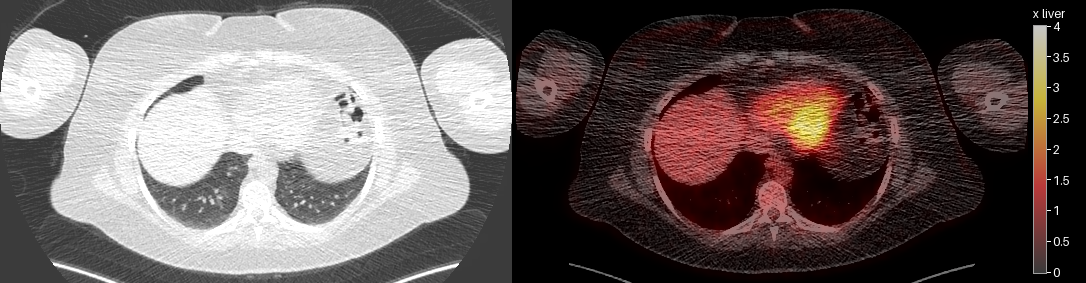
18F-FDG PET/CT, transverse slice (lung window); CT on the left, PET fused with CT on the right.
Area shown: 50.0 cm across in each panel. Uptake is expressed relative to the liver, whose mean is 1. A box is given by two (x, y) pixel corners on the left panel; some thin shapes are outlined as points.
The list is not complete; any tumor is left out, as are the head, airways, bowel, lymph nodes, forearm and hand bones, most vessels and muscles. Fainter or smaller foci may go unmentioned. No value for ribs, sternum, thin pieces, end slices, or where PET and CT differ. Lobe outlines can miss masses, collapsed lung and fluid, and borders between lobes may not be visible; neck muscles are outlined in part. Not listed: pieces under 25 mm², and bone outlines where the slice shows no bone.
Lower chest and upper abdomen.
The liver is at (140, 92)-(221, 180), mean uptake on this slice 1.0 times the whole liver's mean. The left lower lobe is at (275, 157)-(370, 225), mean uptake 0.2 times the liver's. Right lower lobe (138, 152)-(248, 230): mean uptake 0.4 times the liver's. Right middle lobe: outline (195, 76) (203, 76) (205, 87) (196, 88) (189, 94) (167, 96) (147, 111) (161, 94) (179, 82). The myocardium is at (269, 96)-(314, 149), mean uptake 2.8 times the liver's. Right ventricle, (234, 76)-(305, 131), mean uptake 1.6 times the liver's. The aorta is at (261, 167)-(276, 181). The inferior vena cava is at (230, 134)-(255, 153), mean uptake 0.9 times the liver's. The left deep back muscles are at (261, 226)-(300, 245), mean uptake 0.3 times the liver's. Right deep back muscles, (215, 227)-(254, 245), mean uptake 0.3 times the liver's. The left humerus is at (468, 91)-(491, 111), mean uptake 0.2 times the liver's. Right humerus, (19, 79)-(41, 101), mean uptake 0.4 times the liver's. Vertebrae (parts of two levels) (240, 181)-(280, 226) and (255, 227)-(260, 239): mean uptake 1.0 times the liver's. The right ribs are at (141, 92)-(156, 108) and (129, 129)-(134, 149) and (138, 176)-(157, 211) and (208, 209)-(244, 234). The left ribs are at (352, 83)-(365, 97) and (375, 118)-(382, 139) and (360, 167)-(374, 200) and outline (272, 207) (289, 220) (319, 229) (317, 231) (300, 231) (286, 227) (272, 213).